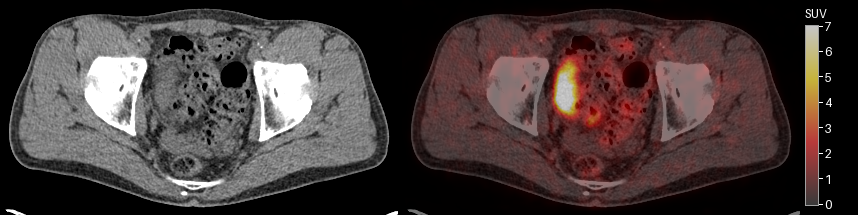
FDG PET/CT, axial slice; left: CT; right: fused PET/CT.
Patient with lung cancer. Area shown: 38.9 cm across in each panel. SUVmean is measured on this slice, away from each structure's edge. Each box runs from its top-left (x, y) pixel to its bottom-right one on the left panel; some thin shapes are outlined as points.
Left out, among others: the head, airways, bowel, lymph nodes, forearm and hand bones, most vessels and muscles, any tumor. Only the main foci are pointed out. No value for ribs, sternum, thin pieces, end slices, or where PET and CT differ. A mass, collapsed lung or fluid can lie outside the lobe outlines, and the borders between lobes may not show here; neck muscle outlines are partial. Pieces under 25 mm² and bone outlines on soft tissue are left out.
Pelvis.
Anatomy and uptake:
Bladder: (155, 69) to (174, 106); peak above the display maximum of SUV 7
Left external iliac or femoral artery: (256, 36) to (268, 48)
Right external iliac or femoral artery: (130, 33) to (140, 41)
Left external iliac or femoral vein: (247, 44) to (259, 60)
Right external iliac or femoral vein: (138, 39) to (149, 54)
Left gluteus maximus: outline (366, 119) (371, 130) (371, 145) (365, 154) (339, 162) (303, 166) (243, 191) (220, 191) (241, 167) (267, 153) (289, 144) (331, 135); mean SUV 0.5
Right gluteus maximus: outline (30, 106) (55, 126) (102, 136) (125, 147) (165, 181) (165, 191) (153, 191) (85, 160) (49, 157) (30, 151) (24, 142) (24, 124); mean SUV 0.5
Left gluteus medius: (318, 53) to (366, 135); mean SUV 0.6
Right gluteus medius: (30, 46) to (71, 125); mean SUV 0.7
Left gluteus minimus: outline (329, 59) (336, 81) (334, 92) (322, 117) (314, 125) (304, 126) (320, 95); mean SUV 0.7
Right gluteus minimus: outline (66, 59) (95, 117) (79, 111) (64, 91) (61, 79); mean SUV 0.7
Left iliopsoas muscle: (264, 27) to (317, 60); mean SUV 0.6
Right iliopsoas muscle: (79, 19) to (134, 55); mean SUV 0.7
Left iliac bone and acetabulum: (253, 59) to (311, 140); mean SUV 0.5
Right iliac bone and acetabulum: (86, 56) to (146, 134); mean SUV 0.5
Sacrum: (172, 179) to (220, 189)